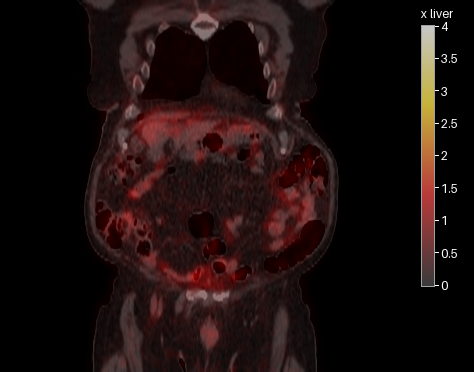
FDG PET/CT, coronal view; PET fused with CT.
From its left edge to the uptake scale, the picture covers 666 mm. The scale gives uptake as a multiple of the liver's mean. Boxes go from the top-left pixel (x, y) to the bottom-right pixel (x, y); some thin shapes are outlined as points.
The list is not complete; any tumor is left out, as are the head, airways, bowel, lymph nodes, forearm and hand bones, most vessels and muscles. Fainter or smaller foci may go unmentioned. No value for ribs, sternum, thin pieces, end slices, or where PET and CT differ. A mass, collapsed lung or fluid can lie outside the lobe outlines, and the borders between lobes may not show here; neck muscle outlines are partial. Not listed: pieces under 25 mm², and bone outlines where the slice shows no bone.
The plane lies in the front part of the trunk.
Outlined structures:
Liver: (143, 122) to (214, 162)
Right middle lobe: (144, 72) to (203, 96)
Left upper lobe: (210, 22) to (266, 99); mean uptake 0.1 times the liver's
Right upper lobe: (151, 28) to (205, 74); mean uptake 0.2 times the liver's
Stomach: (181, 125) to (264, 158); mean uptake 0.5 times the liver's
Right femoral artery: (151, 297) to (155, 312)
Right femoral vein: (159, 303) to (160, 308)
Left pubic bone near the pubic tubercle: (214, 294) to (227, 299)
Right pubic bone near the pubic tubercle: (186, 291) to (206, 299)
Sternum: (192, 13) to (218, 40)
Right ribs: (147, 44) to (154, 52) and (142, 63) to (149, 77) and (133, 75) to (143, 90) and (127, 106) to (131, 112)
Left ribs: (249, 25) to (253, 33) and (259, 44) to (262, 55) and (263, 66) to (269, 77) and (267, 81) to (275, 96) and (276, 106) to (280, 112)